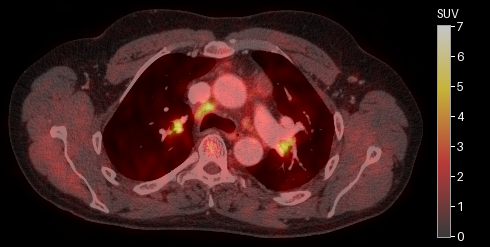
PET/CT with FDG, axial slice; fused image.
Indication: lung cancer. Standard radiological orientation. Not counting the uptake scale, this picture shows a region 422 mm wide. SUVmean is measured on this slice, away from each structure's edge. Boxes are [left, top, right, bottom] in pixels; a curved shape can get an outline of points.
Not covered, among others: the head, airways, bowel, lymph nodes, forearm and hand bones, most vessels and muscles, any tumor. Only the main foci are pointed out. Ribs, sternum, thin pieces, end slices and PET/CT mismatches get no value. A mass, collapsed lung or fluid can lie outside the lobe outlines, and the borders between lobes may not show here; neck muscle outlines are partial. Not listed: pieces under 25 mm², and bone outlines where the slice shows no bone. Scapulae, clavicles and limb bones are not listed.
Chest.
| Structure | Location | Uptake |
|---|---|---|
| left lower lobe | [249, 166, 291, 190] | - |
| left upper lobe | [254, 51, 333, 189] | SUVmean 1.1 |
| right upper lobe | [103, 54, 214, 179] | SUVmean 0.9 |
| aorta | [214, 74, 245, 107] and [234, 137, 262, 165] | SUVmean 2.0 |
| pulmonary artery | [252, 102, 279, 145] | - |
| left deep back muscles | [215, 185, 256, 212] | SUVmean 0.8 |
| right deep back muscles | [169, 182, 205, 207] | SUVmean 0.7 |
| sternum | [205, 41, 233, 57] | - |
| vertebra | [177, 136, 233, 187] | SUVmean 2.2 |
| right ribs | [121, 48, 168, 98] and [92, 131, 100, 152] and outline 192,155 195,158 191,164 182,168 172,179 163,184 161,182 157,189 148,193 135,192 135,185 164,177 and [101, 166, 116, 182] | - |
| left ribs | [275, 46, 287, 56] and [334, 111, 342, 138] and [326, 154, 337, 178] and [275, 191, 310, 204] | - |
A focus of increased uptake lies in the chest, near the midline, next to the right upper lobe and the aorta, at [194, 95, 216, 120]; peak SUV 6.3 in this picture. Focal uptake in the right lung field, in or next to the right upper lobe, at [167, 118, 183, 137]: peak SUV 5.4 in this picture. There is a focus of increased uptake in the chest, left of the midline, next to the left upper lobe and the pulmonary artery (peak SUV 5.3 in this picture), at [278, 135, 295, 156].